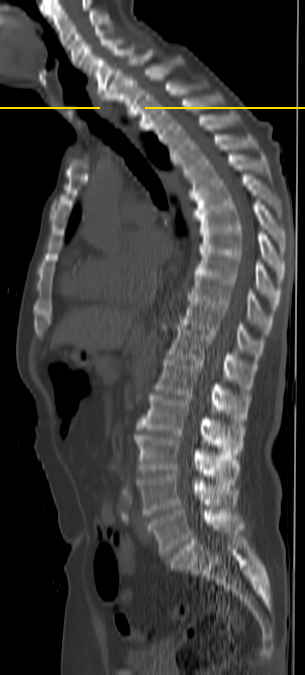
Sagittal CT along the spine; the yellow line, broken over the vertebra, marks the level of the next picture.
Level: T1.
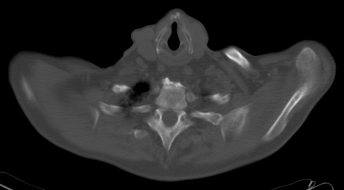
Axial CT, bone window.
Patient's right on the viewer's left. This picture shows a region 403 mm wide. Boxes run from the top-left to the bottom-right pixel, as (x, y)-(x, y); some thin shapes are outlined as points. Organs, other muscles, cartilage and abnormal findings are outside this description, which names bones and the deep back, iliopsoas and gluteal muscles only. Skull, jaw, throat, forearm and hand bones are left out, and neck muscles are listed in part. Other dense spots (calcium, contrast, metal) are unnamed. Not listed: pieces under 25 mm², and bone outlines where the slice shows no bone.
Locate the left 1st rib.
At (210, 94)-(228, 103) and (188, 93)-(195, 101).
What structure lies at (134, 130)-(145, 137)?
Part of T3.
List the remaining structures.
Right 1st rib: (113, 85)-(128, 93)
Left deep back muscles: (173, 131)-(200, 158)
T1 vertebra: (155, 86)-(186, 109)
Right 2nd rib: (102, 103)-(120, 114) and (132, 106)-(149, 111)
Part of T2: (146, 109)-(193, 149)
Left 2nd rib: (191, 112)-(223, 124)
Left clavicle: (226, 49)-(249, 69)
Left scapula: outline (305, 48) (310, 49) (318, 59) (317, 80) (310, 92) (291, 109) (282, 129) (275, 134) (272, 131) (265, 137) (299, 86) (301, 76) (296, 63) and (230, 108)-(248, 136)
Right deep back muscles: (133, 127)-(160, 157)
Part of C7: (163, 78)-(181, 86)